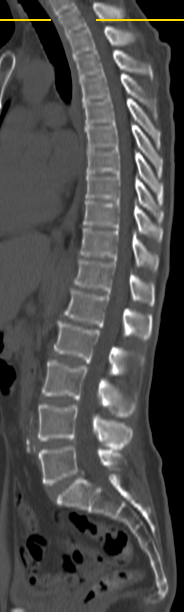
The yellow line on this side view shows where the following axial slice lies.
Level: T2.
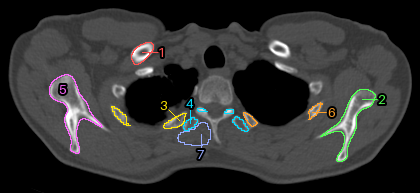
CT, axial slice, bone window.
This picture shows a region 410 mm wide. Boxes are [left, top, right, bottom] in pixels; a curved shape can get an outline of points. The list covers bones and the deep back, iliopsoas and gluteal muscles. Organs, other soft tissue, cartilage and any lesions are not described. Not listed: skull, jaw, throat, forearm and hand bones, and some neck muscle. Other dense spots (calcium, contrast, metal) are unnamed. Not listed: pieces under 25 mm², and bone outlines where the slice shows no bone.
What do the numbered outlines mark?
1: right clavicle
2: left scapula
3: right 3rd rib
4: T3 vertebra
5: right scapula
6: left 3rd rib
7: right deep back muscles
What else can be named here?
T2 vertebra: [198, 76, 231, 104] and [195, 111, 230, 142]
Left 1st rib: [275, 63, 296, 73]
Left 2nd rib: [309, 82, 320, 95]
Right 1st rib: [135, 68, 153, 76]
Right 2nd rib: [112, 85, 125, 98]
Left clavicle: [268, 39, 290, 59]
Left deep back muscles: [220, 123, 248, 148]